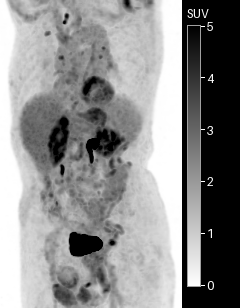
FDG PET maximum intensity projection (MIP), seen from 45° left of the front (left anterior oblique), from the shoulders to the upper thighs; darker means more uptake.
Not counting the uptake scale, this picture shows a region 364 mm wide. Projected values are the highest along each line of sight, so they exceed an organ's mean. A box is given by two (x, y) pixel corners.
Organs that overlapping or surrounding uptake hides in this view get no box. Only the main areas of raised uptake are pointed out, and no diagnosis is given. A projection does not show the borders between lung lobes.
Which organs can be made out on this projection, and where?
[{"structure": "heart", "location": "(47, 68)-(116, 118)", "uptake": "peak above the display maximum of SUV 5"}, {"structure": "liver", "location": "(16, 94)-(93, 176)", "uptake": "around SUV 2.8 as projected"}, {"structure": "spleen", "location": "(90, 97)-(141, 148)", "uptake": "around SUV 2.6 as projected"}, {"structure": "right kidney", "location": "(45, 114)-(71, 167)", "uptake": "peak above the display maximum of SUV 5"}, {"structure": "left kidney", "location": "(88, 127)-(123, 160)", "uptake": "peak above the display maximum of SUV 5"}, {"structure": "bladder", "location": "(67, 231)-(104, 257)", "uptake": "peak above the display maximum of SUV 5"}]
A focus of increased uptake lies at the level of the lower neck or upper chest, 11 cm left of the midline, at (122, 0)-(131, 8); peak above the display maximum of SUV 5.
Further increased uptake at (108, 238)-(116, 245) (peak above the display maximum of SUV 5) lies outside the named organs, though on this projection it may overlap them. There is also increased uptake at (59, 164)-(65, 176) on this projection (peak above the display maximum of SUV 5).